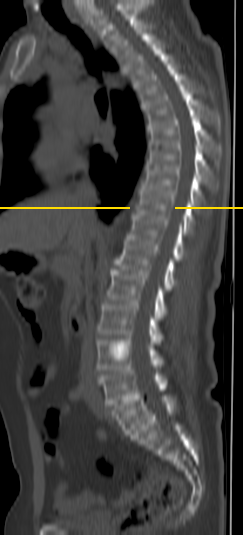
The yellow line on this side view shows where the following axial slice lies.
The line crosses the T10 vertebral body.
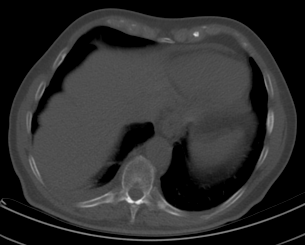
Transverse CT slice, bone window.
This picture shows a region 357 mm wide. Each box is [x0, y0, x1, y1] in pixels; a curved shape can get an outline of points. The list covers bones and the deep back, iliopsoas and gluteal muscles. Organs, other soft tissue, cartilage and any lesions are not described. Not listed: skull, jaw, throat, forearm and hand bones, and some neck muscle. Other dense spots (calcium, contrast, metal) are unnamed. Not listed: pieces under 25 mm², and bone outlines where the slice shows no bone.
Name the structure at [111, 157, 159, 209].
T10 vertebra.
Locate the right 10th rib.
Outline 118,188 117,192 108,202 87,207 78,205 78,203 95,199.
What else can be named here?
Left 6th rib: [264, 75, 272, 95]
Left 7th rib: [267, 110, 273, 133]
Right 7th rib: [35, 82, 44, 99]
Right 8th rib: [27, 112, 31, 132]
Left 10th rib: outline 154,187 169,205 182,212 181,215 170,213 158,205 152,195
Left 8th rib: [257, 147, 267, 167]
Right 9th rib: [29, 156, 42, 183]
Right 6th rib: [53, 49, 65, 68]
Left 9th rib: [201, 188, 244, 218]
Right deep back muscles: [92, 204, 128, 219]
Part of T9: [130, 205, 138, 219]
Left deep back muscles: [137, 208, 178, 225]